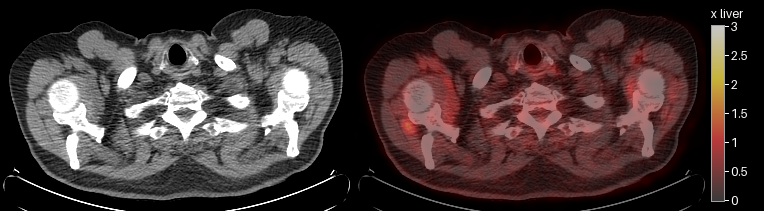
FDG PET/CT, transverse slice; CT on the left, PET fused with CT on the right.
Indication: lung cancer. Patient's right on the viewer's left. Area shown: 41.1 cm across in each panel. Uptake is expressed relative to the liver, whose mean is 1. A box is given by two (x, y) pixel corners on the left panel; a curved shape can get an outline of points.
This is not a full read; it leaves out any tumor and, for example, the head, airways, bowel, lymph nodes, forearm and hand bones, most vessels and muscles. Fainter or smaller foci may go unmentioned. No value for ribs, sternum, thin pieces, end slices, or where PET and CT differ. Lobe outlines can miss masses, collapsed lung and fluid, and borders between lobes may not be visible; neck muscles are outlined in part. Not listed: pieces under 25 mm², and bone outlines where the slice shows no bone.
Level of the thoracic inlet.
[{"structure": "right thyroid lobe", "location": "(155, 53)-(159, 60)"}, {"structure": "left deep back muscles", "location": "(191, 128)-(215, 154)", "uptake": "mean uptake 0.5 times the liver's"}, {"structure": "right deep back muscles", "location": "(155, 126)-(180, 155)", "uptake": "mean uptake 0.5 times the liver's"}, {"structure": "left clavicle", "location": "(216, 56)-(234, 70)"}, {"structure": "right clavicle", "location": "(118, 68)-(134, 88)"}, {"structure": "left humerus", "location": "(280, 68)-(309, 99)"}, {"structure": "right humerus", "location": "(48, 79)-(81, 113)", "uptake": "mean uptake 0.3 times the liver's"}, {"structure": "left scapula", "location": "outline (280, 91) (291, 98) (307, 100) (305, 107) (296, 111) (292, 117) (298, 127) (298, 152) (295, 155) (287, 153) (289, 135) (280, 123) (270, 124) (269, 132) (260, 124) (262, 117) (277, 107)", "uptake": "mean uptake 0.4 times the liver's"}, {"structure": "right scapula", "location": "outline (82, 103) (87, 120) (102, 128) (102, 134) (99, 141) (89, 133) (79, 134) (75, 148) (78, 166) (74, 168) (70, 164) (66, 149) (71, 128) (59, 123) (54, 118) (54, 113) (68, 114)", "uptake": "mean uptake 0.5 times the liver's"}, {"structure": "vertebrae (parts of three levels)", "location": "(170, 83)-(193, 93) and (162, 93)-(205, 140) and (203, 123)-(218, 135) and (151, 127)-(166, 138)", "uptake": "mean uptake 0.6 times the liver's"}, {"structure": "right ribs", "location": "outline (167, 93) (168, 96) (165, 102) (156, 101) (147, 104) (136, 117) (128, 116) (125, 113) (125, 108) (157, 100) and (136, 120)-(155, 134)"}, {"structure": "left ribs", "location": "(200, 92)-(205, 98) and (228, 94)-(249, 108) and (214, 118)-(245, 131)"}]